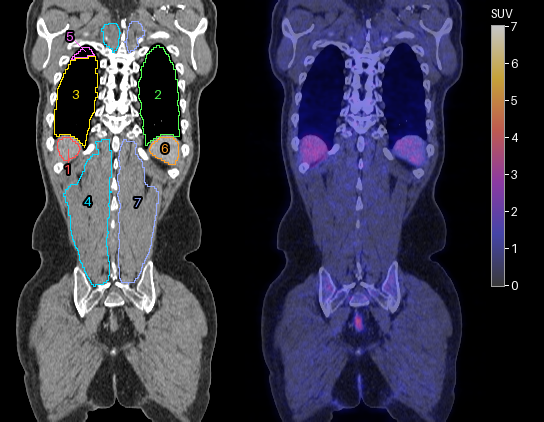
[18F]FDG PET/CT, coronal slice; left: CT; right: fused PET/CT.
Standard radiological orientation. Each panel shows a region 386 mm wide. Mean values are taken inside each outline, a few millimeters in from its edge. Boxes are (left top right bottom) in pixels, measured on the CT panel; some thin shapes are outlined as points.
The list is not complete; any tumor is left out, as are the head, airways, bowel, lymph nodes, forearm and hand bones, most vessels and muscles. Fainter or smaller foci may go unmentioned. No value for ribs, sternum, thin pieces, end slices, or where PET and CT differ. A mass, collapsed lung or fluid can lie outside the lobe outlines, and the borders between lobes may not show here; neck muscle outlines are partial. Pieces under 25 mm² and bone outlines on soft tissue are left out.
The plane lies in the back part of the trunk.
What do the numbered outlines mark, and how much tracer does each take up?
1: liver, SUVmean about 2.6
2: left lower lobe, SUVmean about 0.8
3: right lower lobe, SUVmean about 0.8
4: right deep back muscles, SUVmean about 0.8
5: right upper lobe
6: spleen, SUVmean about 2.0
7: left deep back muscles, SUVmean about 0.8
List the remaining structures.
Left gluteus maximus: (129 276 198 410); SUVmean about 0.8
Right gluteus maximus: (42 276 98 412); SUVmean about 0.8
Left ilium: (137 261 154 310); SUVmean about 1.5
Right ilium: (74 266 89 314); SUVmean about 1.4
Sacrum: outline 106,283 109,283 109,286 102,291 94,305 84,312 84,300 89,297 92,291 98,288 98,285 105,285 and outline 115,283 128,285 129,289 133,289 134,293 141,296 142,308 137,307 131,298 and (104 293 123 307) and (110 274 116 278); SUVmean about 1.2
Left scapula: outline 201,19 205,19 206,25 202,33 198,33 193,41 192,57 195,66 193,67 190,38 187,33 176,27 175,21 187,32 192,32; SUVmean about 0.9
Right scapula: outline 39,19 42,19 49,34 60,32 67,24 66,31 51,39 48,59 45,65 48,57 48,45 37,31 37,21; SUVmean about 1.0
Vertebrae (parts of 13 levels): (121 21 123 27) and (121 34 123 40) and (118 43 125 53) and (103 47 139 65) and (105 64 132 80) and (105 75 116 93) and (119 77 130 97) and (103 94 130 113) and (99 114 133 134) and (96 131 105 136) and (127 131 136 138) and (112 137 118 151) and (113 159 116 168) and (110 178 116 188) and (110 197 116 207) and (112 263 116 271); SUVmean about 1.5
Right ribs: (68 41 103 52) and (60 56 69 65) and (100 60 106 67) and (54 73 61 83) and (100 75 105 83) and (98 90 104 100) and (51 92 55 104) and (95 107 103 115) and (47 114 53 127) and (91 124 100 132) and (47 137 53 149) and (82 144 93 155) and (54 163 64 172)
Left ribs: (153 32 166 37) and (165 45 177 55) and (138 47 148 55) and (132 62 138 72) and (174 64 182 74) and (130 77 135 87) and (178 81 183 91) and (129 92 136 100) and (179 99 184 112) and (131 107 137 117) and (180 120 187 132) and (133 126 141 134) and (181 144 187 157) and (138 148 147 160) and (167 169 177 177)